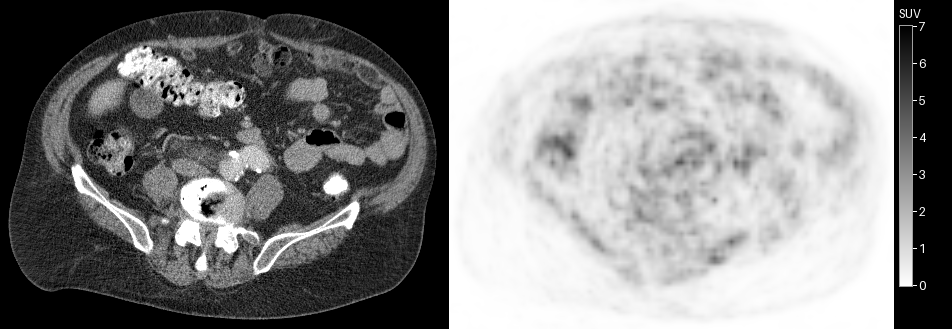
PET/CT with FDG, axial slice; CT on the left, PET in inverted gray scale on the right.
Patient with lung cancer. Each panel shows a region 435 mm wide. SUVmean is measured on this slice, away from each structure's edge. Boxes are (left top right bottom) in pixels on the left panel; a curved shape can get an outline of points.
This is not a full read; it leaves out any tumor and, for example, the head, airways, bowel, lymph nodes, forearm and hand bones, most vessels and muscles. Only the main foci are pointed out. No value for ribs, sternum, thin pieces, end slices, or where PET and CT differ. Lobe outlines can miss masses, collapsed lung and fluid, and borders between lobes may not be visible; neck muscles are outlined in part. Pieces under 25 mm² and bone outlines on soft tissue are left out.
The slice passes through the pelvis.
Structures:
- Gallbladder: (130 89 155 114); mean SUV 2.0
- Liver: (89 82 123 113)
- Aorta: (218 152 248 179)
- Left common iliac artery: (243 151 268 171); mean SUV 2.0
- IVC: (173 159 206 174); mean SUV 1.9
- Left paraspinal muscles: (209 252 248 287); mean SUV 1.5
- Right paraspinal muscles: (155 236 196 282); mean SUV 1.3
- Left gluteus medius: (277 226 348 268); mean SUV 0.8
- Right gluteus medius: outline 78,194 86,195 111,212 125,226 128,239 124,241 98,224 78,204; mean SUV 0.7
- Left psoas muscle: (246 175 280 216); mean SUV 1.3
- Right psoas muscle: (144 165 177 204); mean SUV 1.1
- Left iliac bone: outline 354,200 359,202 359,211 351,227 340,225 298,239 280,252 268,270 257,275 253,273 253,262 267,240 286,232 317,228; mean SUV 2.1
- Right iliac bone: outline 75,163 110,203 134,215 146,226 152,242 149,253 136,247 129,229 112,211 76,188 72,174; mean SUV 1.9
- Vertebrae (parts of two levels): (181 179 223 218) and (175 220 197 244) and (218 225 259 250) and (181 229 199 245) and (217 236 229 251) and (195 256 205 270); mean SUV 1.8
There is increased uptake outside the named organs at (106 138 122 156) (SUV up to 5.0 here).